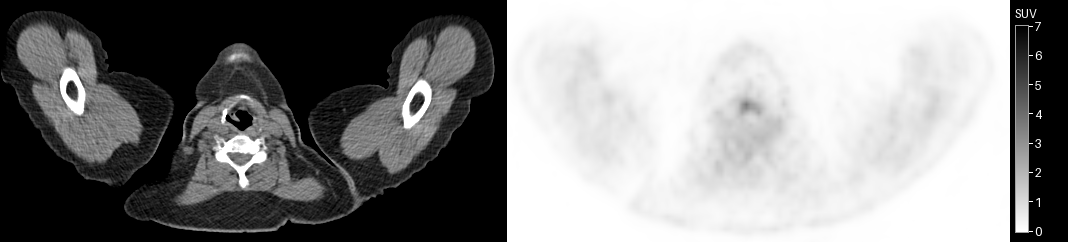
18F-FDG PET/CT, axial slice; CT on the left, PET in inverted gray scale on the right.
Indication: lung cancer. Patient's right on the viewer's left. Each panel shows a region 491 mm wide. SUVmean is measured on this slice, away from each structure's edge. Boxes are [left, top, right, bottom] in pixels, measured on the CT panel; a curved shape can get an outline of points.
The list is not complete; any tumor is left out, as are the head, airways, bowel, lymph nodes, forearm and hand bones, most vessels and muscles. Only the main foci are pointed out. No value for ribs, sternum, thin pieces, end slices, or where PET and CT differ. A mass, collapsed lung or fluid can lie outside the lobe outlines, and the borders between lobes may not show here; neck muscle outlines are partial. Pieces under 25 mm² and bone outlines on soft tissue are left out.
Level of the lower cervical spine.
| Structure | Location | Uptake |
|---|---|---|
| left deep back muscles (part) | [249, 165, 273, 186] | SUVmean 0.7 |
| right deep back muscles (part) | [209, 165, 233, 184] | SUVmean 1.0 |
| left humerus | [401, 81, 430, 130] | SUVmean 0.8 |
| right humerus | [60, 69, 85, 115] | SUVmean 0.8 |
| cervical vertebra | [214, 136, 266, 186] | SUVmean 1.6 |